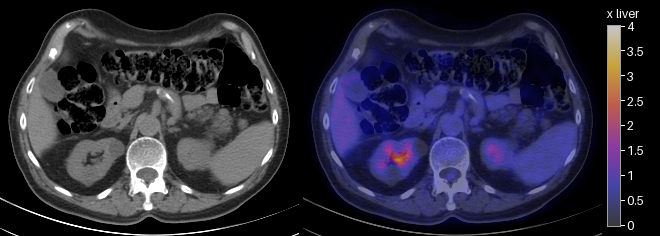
[18F]FDG PET/CT, axial view; CT on the left, PET fused with CT on the right.
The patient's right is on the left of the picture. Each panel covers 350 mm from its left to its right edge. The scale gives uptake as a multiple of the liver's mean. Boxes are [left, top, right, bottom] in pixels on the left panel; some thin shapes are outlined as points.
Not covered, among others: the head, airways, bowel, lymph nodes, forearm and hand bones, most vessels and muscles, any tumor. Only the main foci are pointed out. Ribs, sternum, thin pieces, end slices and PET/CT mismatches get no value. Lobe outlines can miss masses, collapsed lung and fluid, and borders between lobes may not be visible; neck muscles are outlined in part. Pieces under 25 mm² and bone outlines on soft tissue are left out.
Abdominal level.
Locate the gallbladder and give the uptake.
At [37, 71, 63, 101]; mean uptake 0.7 times the liver's.
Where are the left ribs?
At [266, 80, 272, 92] and [273, 111, 277, 123] and [262, 149, 272, 163] and [226, 185, 242, 193] and [181, 186, 192, 193].
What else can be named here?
Left adrenal gland: [168, 126, 178, 132] and [166, 118, 174, 125]
Right kidney: [67, 138, 123, 181]; mean uptake 0.9 times the liver's
Inferior vena cava: [120, 117, 128, 125]
Portal and splenic vein: [134, 100, 140, 106]
Aorta: [136, 113, 159, 134]; mean uptake 0.8 times the liver's
Vertebrae (parts of two levels): [127, 137, 167, 195] and [137, 183, 159, 209]
Pancreas: [120, 85, 153, 110] and [211, 109, 231, 133] and [168, 90, 181, 115] and [200, 113, 209, 120] and [188, 113, 195, 117]; mean uptake 0.7 times the liver's
Left kidney: [177, 138, 212, 170]; mean uptake 1.1 times the liver's
Right ribs: [50, 50, 54, 57] and [27, 78, 33, 93] and [20, 114, 25, 129] and [28, 152, 37, 165] and [55, 187, 70, 195] and [97, 189, 110, 198]
Right deep back muscles: [90, 191, 141, 213]; mean uptake 0.5 times the liver's
Left deep back muscles: [155, 189, 211, 211]; mean uptake 0.4 times the liver's
Spleen: [209, 122, 273, 184]; mean uptake 0.7 times the liver's
Liver: [27, 85, 55, 155]; mean uptake on this slice 1.0 times the whole liver's mean
On PET there is increased uptake at [87, 152, 104, 164], in or next to the right kidney (peak uptake 2.9 times the liver's mean).